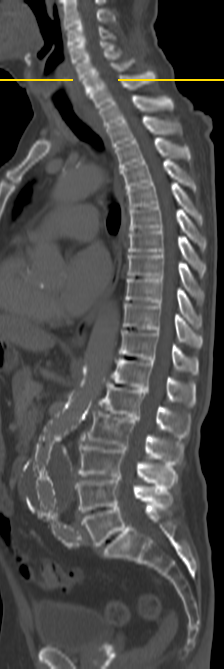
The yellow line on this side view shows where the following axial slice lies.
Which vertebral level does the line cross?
The slice is at C6.
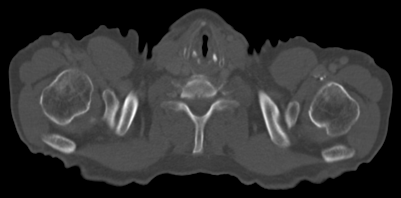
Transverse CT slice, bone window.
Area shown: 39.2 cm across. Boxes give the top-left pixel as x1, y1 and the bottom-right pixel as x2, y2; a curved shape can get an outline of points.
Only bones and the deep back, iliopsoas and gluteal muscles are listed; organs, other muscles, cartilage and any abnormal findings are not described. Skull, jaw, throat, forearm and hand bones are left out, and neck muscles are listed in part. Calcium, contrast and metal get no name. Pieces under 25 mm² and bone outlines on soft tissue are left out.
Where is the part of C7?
Outline 219,98 234,100 238,104 222,110 215,108 211,112 202,129 202,150 193,153 196,126 192,118 185,110 173,110 161,103 180,101 193,115 202,117.
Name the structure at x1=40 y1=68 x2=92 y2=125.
Right humerus.
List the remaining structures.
Left clavicle: x1=258 y1=91 x2=291 y2=147
Right scapula: x1=86 y1=91 x2=120 y2=131 and x1=43 y1=134 x2=74 y2=153
Right deep back muscles (part): x1=163 y1=117 x2=191 y2=147
C6 vertebra: x1=173 y1=78 x2=222 y2=97
Right clavicle: x1=112 y1=92 x2=138 y2=135
Left deep back muscles (part): x1=207 y1=118 x2=232 y2=150
Left scapula: x1=323 y1=144 x2=352 y2=162 and x1=281 y1=103 x2=298 y2=135
Left humerus: x1=308 y1=80 x2=359 y2=137